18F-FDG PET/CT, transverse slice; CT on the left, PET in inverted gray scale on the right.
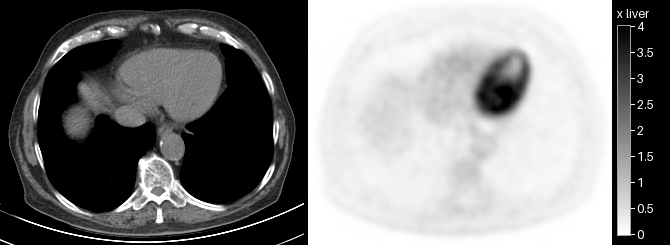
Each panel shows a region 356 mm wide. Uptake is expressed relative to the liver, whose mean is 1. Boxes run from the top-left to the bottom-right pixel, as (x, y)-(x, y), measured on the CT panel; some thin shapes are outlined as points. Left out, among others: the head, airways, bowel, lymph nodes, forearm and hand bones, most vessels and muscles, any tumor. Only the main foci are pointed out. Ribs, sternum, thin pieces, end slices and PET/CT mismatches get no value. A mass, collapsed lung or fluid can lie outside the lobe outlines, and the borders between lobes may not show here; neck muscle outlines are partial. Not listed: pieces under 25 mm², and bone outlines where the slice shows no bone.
The slice passes through the chest.
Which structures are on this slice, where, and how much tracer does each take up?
Structures:
- Liver: (82, 86)-(96, 105)
- Left lower lobe: (181, 69)-(272, 203); mean uptake 0.2 times the liver's
- Right lower lobe: (37, 73)-(154, 210); mean uptake 0.2 times the liver's
- Right middle lobe: (45, 40)-(118, 83); mean uptake 0.1 times the liver's
- Left upper lobe: (222, 45)-(254, 81)
- Myocardium: outline (200, 52) (210, 52) (220, 60) (223, 70) (221, 86) (215, 100) (204, 113) (192, 119) (178, 120) (166, 110) (162, 99) (182, 67); peak over 4 x liver, where the scale ends
- Right atrium: (113, 83)-(152, 111)
- Left ventricle: (177, 57)-(217, 108); mean uptake 2.0 times the liver's
- Right ventricle: (122, 48)-(199, 101); mean uptake 1.0 times the liver's
- Aorta: (160, 133)-(185, 159); mean uptake 0.7 times the liver's
- Inferior vena cava: (114, 106)-(145, 127); mean uptake 0.7 times the liver's
- Left deep back muscles: (163, 205)-(205, 221); mean uptake 0.4 times the liver's
- Right deep back muscles: (112, 205)-(154, 224); mean uptake 0.5 times the liver's
- Vertebrae (parts of two levels): (133, 157)-(185, 209) and (157, 209)-(161, 222); mean uptake 0.7 times the liver's
- Right ribs: (50, 42)-(67, 64) and (33, 96)-(39, 120) and (35, 145)-(43, 169) and (118, 188)-(140, 210) and (56, 193)-(90, 216)
- Left ribs: (234, 42)-(239, 47) and (263, 73)-(273, 94) and (273, 122)-(278, 143) and (259, 166)-(273, 190) and outline (177, 182) (195, 199) (210, 205) (220, 206) (222, 209) (209, 209) (186, 201) (176, 189)